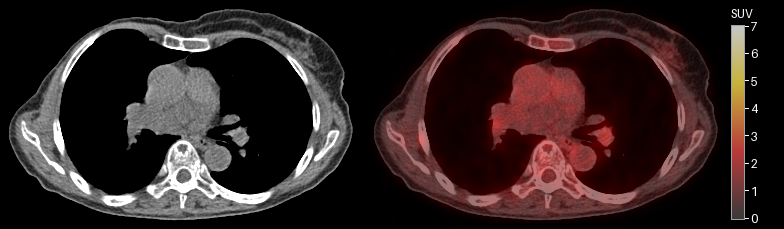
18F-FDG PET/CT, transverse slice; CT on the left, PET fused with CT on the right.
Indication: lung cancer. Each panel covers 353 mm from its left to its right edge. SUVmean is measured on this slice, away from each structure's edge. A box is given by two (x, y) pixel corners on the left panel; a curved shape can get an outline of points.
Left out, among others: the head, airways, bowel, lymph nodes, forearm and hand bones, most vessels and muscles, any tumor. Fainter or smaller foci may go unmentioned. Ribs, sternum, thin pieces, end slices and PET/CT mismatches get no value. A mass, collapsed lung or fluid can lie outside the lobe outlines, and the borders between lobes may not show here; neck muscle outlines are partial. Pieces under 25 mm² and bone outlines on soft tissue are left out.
Thoracic level.
The left lower lobe is at (211, 117)-(311, 193), SUVmean 0.5. The right lower lobe is at (65, 129)-(177, 194), SUVmean 0.6. Left upper lobe, (188, 38)-(311, 133), SUVmean 0.4. Right upper lobe, (61, 29)-(186, 139), SUVmean 0.4. The aorta is at (148, 64)-(184, 100) and (204, 144)-(230, 171), SUVmean 1.7. Pulmonary artery outline (191, 69) (204, 69) (212, 75) (214, 96) (209, 102) (191, 103) (186, 117) (172, 127) (161, 130) (135, 130) (131, 127) (131, 120) (138, 115) (157, 114) (176, 104) (186, 103) (187, 78) and (236, 131)-(249, 143): SUVmean 1.6. Left deep back muscles (187, 191)-(221, 208): SUVmean 1.1. Right deep back muscles (144, 191)-(178, 210): SUVmean 1.0. The left scapula is at (315, 130)-(338, 159). Right scapula at outline (23, 123) (30, 132) (37, 136) (39, 145) (46, 156) (59, 165) (64, 173) (50, 164) (39, 149) (24, 137) (21, 128). Sternum at (162, 34)-(209, 51). The vertebrae (parts of two levels) are at (151, 141)-(215, 197) and (181, 194)-(186, 207), SUVmean 1.7. Right ribs at (62, 37)-(93, 82) and (54, 123)-(63, 154) and (161, 166)-(165, 175) and (71, 174)-(89, 193) and (147, 186)-(153, 192) and (104, 195)-(135, 205). Left ribs: (288, 57)-(307, 83) and (313, 104)-(318, 130) and (295, 149)-(311, 177) and outline (202, 166) (213, 181) (228, 191) (242, 195) (267, 192) (269, 194) (260, 202) (239, 202) (224, 197) (203, 176).